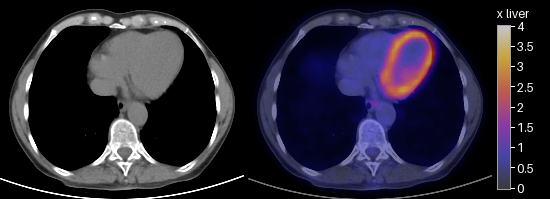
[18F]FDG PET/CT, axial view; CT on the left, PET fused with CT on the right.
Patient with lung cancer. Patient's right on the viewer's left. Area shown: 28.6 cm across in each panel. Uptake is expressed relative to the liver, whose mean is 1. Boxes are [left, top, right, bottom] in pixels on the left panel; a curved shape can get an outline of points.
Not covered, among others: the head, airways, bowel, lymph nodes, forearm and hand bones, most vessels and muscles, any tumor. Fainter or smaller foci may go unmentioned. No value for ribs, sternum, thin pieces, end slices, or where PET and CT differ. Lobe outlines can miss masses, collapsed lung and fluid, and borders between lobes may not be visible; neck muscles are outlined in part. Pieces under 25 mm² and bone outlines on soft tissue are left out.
Thoracic level.
| Structure | Location | Uptake |
|---|---|---|
| lower lobe of the left lung | [141, 64, 215, 164] | about 0.2 x liver |
| lower lobe of the right lung | [28, 63, 118, 168] | about 0.3 x liver |
| middle lobe of the right lung | [35, 26, 108, 70] | about 0.2 x liver |
| upper lobe of the left lung | outline 181,32 194,42 205,60 205,63 196,64 183,73 189,61 189,44 | - |
| heart muscle | outline 160,32 170,32 178,36 184,47 184,60 178,75 166,91 155,97 146,97 131,85 128,73 146,43 | up to 3.3 x liver |
| right atrium | [91, 56, 123, 86] | about 0.7 x liver |
| left ventricle | [135, 37, 179, 91] | about 1.3 x liver |
| right ventricle | [103, 31, 157, 74] | about 0.7 x liver |
| aorta | [127, 103, 148, 125] | about 0.7 x liver |
| IVC | [90, 78, 114, 95] | - |
| left paraspinal muscles | [129, 164, 169, 181] | about 0.3 x liver |
| right paraspinal muscles | [84, 165, 121, 181] | about 0.3 x liver |
| sternum | [113, 24, 124, 27] | - |
| vertebrae (parts of two levels) | [109, 120, 139, 159] and [118, 162, 131, 174] | about 0.8 x liver |
| right ribs | [44, 31, 56, 48] and [26, 73, 31, 91] and [24, 104, 27, 120] and [29, 136, 36, 152] and [93, 146, 110, 164] and [53, 167, 71, 174] | - |
| left ribs | [185, 30, 201, 48] and [212, 71, 219, 86] and [216, 96, 219, 110] and [210, 126, 217, 144] and [138, 143, 154, 162] and [177, 161, 194, 171] | - |